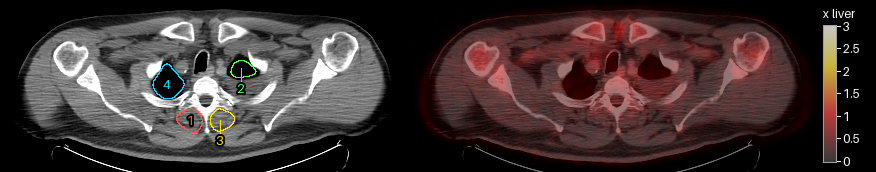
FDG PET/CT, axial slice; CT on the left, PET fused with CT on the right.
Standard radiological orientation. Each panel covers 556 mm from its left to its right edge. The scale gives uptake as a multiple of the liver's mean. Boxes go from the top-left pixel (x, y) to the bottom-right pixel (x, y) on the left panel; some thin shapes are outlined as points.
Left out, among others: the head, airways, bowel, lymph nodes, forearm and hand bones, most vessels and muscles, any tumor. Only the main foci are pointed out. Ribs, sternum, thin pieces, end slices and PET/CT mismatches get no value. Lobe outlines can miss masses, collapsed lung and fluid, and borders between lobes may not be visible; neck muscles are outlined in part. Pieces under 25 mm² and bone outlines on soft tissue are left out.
The slice passes through the thoracic inlet.
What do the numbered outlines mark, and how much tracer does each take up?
1: right deep back muscles, mean uptake 0.3 times the liver's
2: left upper lobe
3: left deep back muscles, mean uptake 0.3 times the liver's
4: right upper lobe, mean uptake 0.3 times the liver's
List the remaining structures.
Left clavicle: (218, 23) to (245, 42); mean uptake 0.8 times the liver's
Right clavicle: (161, 22) to (193, 40); mean uptake 0.8 times the liver's
Left humerus: (322, 32) to (357, 71); mean uptake 0.6 times the liver's
Right humerus: (53, 41) to (87, 76); mean uptake 0.8 times the liver's
Left scapula: outline (319, 59) (335, 71) (335, 74) (318, 82) (303, 101) (306, 103) (295, 103) (286, 108) (267, 130) (265, 126) (296, 98) (295, 95) (298, 93) (303, 95) (308, 91) (312, 72); mean uptake 0.5 times the liver's
Right scapula: outline (89, 65) (92, 65) (99, 79) (105, 99) (112, 105) (114, 102) (115, 106) (126, 114) (135, 115) (150, 127) (149, 130) (133, 117) (126, 118) (112, 110) (97, 92) (89, 90) (78, 82) (78, 76); mean uptake 0.7 times the liver's
Vertebrae (parts of two levels): (193, 77) to (217, 92) and outline (210, 93) (215, 93) (227, 101) (231, 109) (217, 106) (207, 116) (207, 132) (205, 118) (198, 109) (191, 106) (181, 110) (179, 107) (195, 94) (198, 96) (199, 104) (206, 108) (213, 101); mean uptake 0.7 times the liver's
Right ribs: (147, 61) to (160, 78) and outline (188, 91) (191, 91) (191, 93) (180, 103) (178, 100) (176, 105) (169, 107) (156, 105) (143, 94) (147, 93) (159, 99) (172, 100) (179, 98)
Left ribs: (248, 52) to (266, 72) and outline (271, 83) (274, 83) (275, 85) (264, 99) (257, 103) (248, 103) and (219, 90) to (233, 102) and (235, 99) to (239, 102)